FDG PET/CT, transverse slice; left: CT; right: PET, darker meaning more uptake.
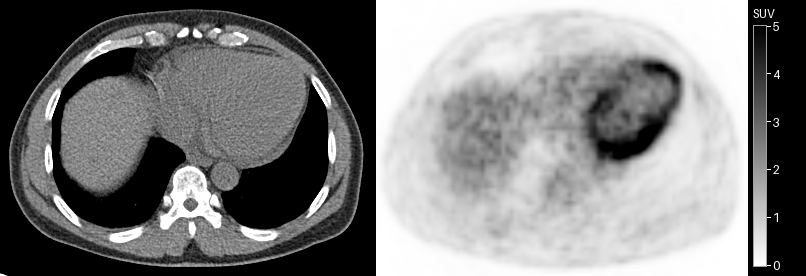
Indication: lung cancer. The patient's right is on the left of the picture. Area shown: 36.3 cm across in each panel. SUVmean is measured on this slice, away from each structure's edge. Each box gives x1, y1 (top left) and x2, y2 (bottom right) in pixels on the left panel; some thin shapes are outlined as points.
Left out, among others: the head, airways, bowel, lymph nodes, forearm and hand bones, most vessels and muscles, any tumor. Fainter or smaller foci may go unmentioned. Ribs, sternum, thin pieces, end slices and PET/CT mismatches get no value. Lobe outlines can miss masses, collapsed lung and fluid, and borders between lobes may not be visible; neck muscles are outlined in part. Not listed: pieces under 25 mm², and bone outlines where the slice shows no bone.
Level of the lung bases and upper abdomen.
[{"structure": "liver", "location": "x1=63 y1=79 x2=147 y2=187", "uptake": "SUVmean 2.3"}, {"structure": "left lower lobe", "location": "x1=222 y1=125 x2=327 y2=229", "uptake": "SUVmean 0.6"}, {"structure": "right lower lobe", "location": "outline 59,102 62,103 59,165 88,193 102,196 121,188 136,172 151,139 164,140 184,154 184,159 172,169 158,204 144,221 125,227 103,227 86,221 69,207 54,176 53,116", "uptake": "SUVmean 0.9"}, {"structure": "right middle lobe", "location": "outline 122,48 135,51 124,72 99,76 83,84 64,102 59,101 69,80 83,66"}, {"structure": "left upper lobe", "location": "x1=300 y1=88 x2=327 y2=125"}, {"structure": "myocardium", "location": "outline 271,60 284,60 301,71 306,82 306,101 289,133 269,155 255,162 240,162 228,149 252,149 274,135 296,102 299,93 296,76 284,67 266,70 226,104 213,117 209,127 205,125 205,108 240,74", "uptake": "SUVmean 4.2"}, {"structure": "left atrium", "location": "x1=203 y1=131 x2=227 y2=148"}, {"structure": "right atrium", "location": "x1=156 y1=83 x2=198 y2=130", "uptake": "SUVmean 1.9"}, {"structure": "left ventricle", "location": "x1=210 y1=68 x2=298 y2=148", "uptake": "SUVmean 3.1"}, {"structure": "right ventricle", "location": "x1=168 y1=51 x2=272 y2=110", "uptake": "SUVmean 2.1"}, {"structure": "aorta", "location": "x1=211 y1=162 x2=239 y2=190", "uptake": "SUVmean 1.8"}, {"structure": "inferior vena cava", "location": "x1=159 y1=119 x2=190 y2=144", "uptake": "SUVmean 1.6"}, {"structure": "left deep back muscles", "location": "x1=196 y1=220 x2=245 y2=252", "uptake": "SUVmean 0.7"}, {"structure": "right deep back muscles", "location": "x1=137 y1=220 x2=187 y2=252", "uptake": "SUVmean 0.8"}, {"structure": "sternum", "location": "x1=180 y1=29 x2=186 y2=36"}, {"structure": "vertebrae (parts of two levels)", "location": "x1=160 y1=166 x2=221 y2=229 and x1=190 y1=222 x2=195 y2=233", "uptake": "SUVmean 1.7"}, {"structure": "right ribs", "location": "x1=85 y1=43 x2=107 y2=61 and x1=45 y1=91 x2=59 y2=119 and x1=45 y1=146 x2=52 y2=173 and x1=54 y1=197 x2=81 y2=225 and x1=165 y1=197 x2=170 y2=205 and x1=111 y1=226 x2=142 y2=241"}, {"structure": "left ribs", "location": "x1=313 y1=77 x2=330 y2=107 and x1=328 y1=133 x2=335 y2=162 and x1=307 y1=188 x2=327 y2=216 and x1=210 y1=195 x2=218 y2=207 and x1=240 y1=225 x2=276 y2=239"}]